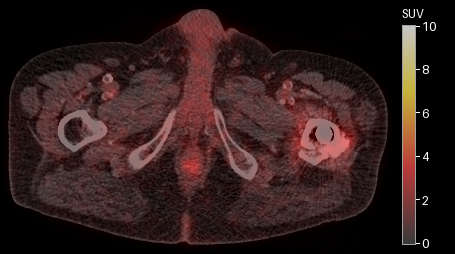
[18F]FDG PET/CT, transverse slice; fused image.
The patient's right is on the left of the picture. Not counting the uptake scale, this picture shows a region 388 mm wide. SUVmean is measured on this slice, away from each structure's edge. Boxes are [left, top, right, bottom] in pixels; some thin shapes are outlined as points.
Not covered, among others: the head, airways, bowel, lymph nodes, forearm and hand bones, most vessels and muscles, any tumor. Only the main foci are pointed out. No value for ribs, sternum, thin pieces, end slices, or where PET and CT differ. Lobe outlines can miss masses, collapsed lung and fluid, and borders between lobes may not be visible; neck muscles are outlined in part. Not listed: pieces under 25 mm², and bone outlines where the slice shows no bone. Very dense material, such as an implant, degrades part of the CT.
The slice passes through the pelvis.
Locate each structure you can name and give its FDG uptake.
| Structure | Location | Uptake |
|---|---|---|
| left gluteus maximus | [231, 181, 344, 224] | SUVmean 0.7 |
| right gluteus maximus | [42, 168, 144, 220] | SUVmean 0.6 |
| left inferior pubic (ischiopubic) ramus and ischium | outline 214,108 221,111 228,135 255,159 256,172 252,178 245,178 231,166 214,121 | SUVmean 1.1 |
| right inferior pubic (ischiopubic) ramus and ischium | outline 173,110 172,126 158,152 144,166 136,169 131,166 129,154 150,142 | SUVmean 1.2 |
| left femur | [299, 117, 348, 164] | SUVmean 1.7 |
| right femur | [58, 110, 106, 150] | SUVmean 0.7 |